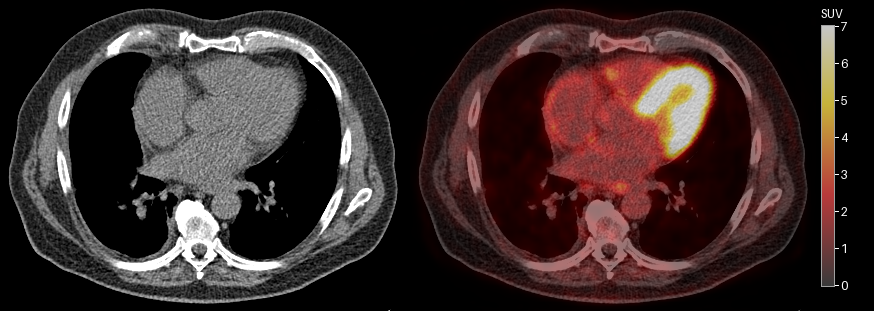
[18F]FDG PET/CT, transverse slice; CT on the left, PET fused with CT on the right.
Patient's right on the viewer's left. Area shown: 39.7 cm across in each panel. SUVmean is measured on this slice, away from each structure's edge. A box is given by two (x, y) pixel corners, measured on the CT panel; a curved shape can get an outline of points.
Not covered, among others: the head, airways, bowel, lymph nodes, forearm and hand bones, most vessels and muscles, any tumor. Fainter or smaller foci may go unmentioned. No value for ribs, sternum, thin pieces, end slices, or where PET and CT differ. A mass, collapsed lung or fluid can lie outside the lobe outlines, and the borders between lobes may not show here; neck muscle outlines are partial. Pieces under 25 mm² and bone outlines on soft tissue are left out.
Chest.
| Structure | Location | Uptake |
|---|---|---|
| lower lobe of the left lung | (229, 167)-(334, 258) | mean SUV 0.6 |
| lower lobe of the right lung | (75, 176)-(176, 257) | mean SUV 0.7 |
| middle lobe of the right lung | (69, 53)-(150, 186) | mean SUV 0.5 |
| upper lobe of the left lung | (249, 56)-(339, 178) | mean SUV 0.5 |
| heart muscle | outline (271, 68) (284, 68) (294, 74) (299, 87) (298, 107) (281, 141) (271, 149) (255, 152) (252, 145) (267, 136) (285, 112) (288, 101) (285, 84) (279, 80) (266, 81) (239, 110) (228, 109) (222, 106) (222, 102) (249, 79) | above the display maximum of SUV 7 |
| left atrium | (166, 130)-(248, 184) | mean SUV 1.6 |
| right atrium | (135, 76)-(188, 144) | mean SUV 1.8 |
| left ventricle | (218, 81)-(287, 146) | mean SUV 5.1 |
| right ventricle | (178, 56)-(265, 103) | mean SUV 2.4 |
| aorta | (185, 102)-(216, 132) and (211, 191)-(241, 218) | mean SUV 1.7 |
| left paraspinal muscles | (206, 264)-(245, 283) | mean SUV 1.0 |
| right paraspinal muscles | (152, 262)-(193, 281) | mean SUV 1.0 |
| left scapula | (346, 189)-(371, 214) | - |
| sternum | (187, 34)-(236, 52) | - |
| vertebrae (parts of three levels) | (183, 201)-(201, 209) and (175, 202)-(188, 230) and (197, 205)-(217, 233) and (183, 242)-(194, 257) and (205, 242)-(214, 257) and (186, 258)-(213, 269) and (197, 271)-(202, 278) | - |
| right ribs | (107, 41)-(118, 55) and (58, 93)-(69, 128) and (58, 152)-(70, 191) and outline (179, 238) (183, 244) (182, 248) (167, 264) (140, 270) (119, 265) (120, 262) (142, 263) (160, 258) (176, 245) | - |
| left ribs | outline (293, 40) (310, 46) (326, 65) (338, 85) (340, 99) (335, 96) (323, 73) (293, 48) and (340, 130)-(349, 165) and outline (339, 190) (341, 192) (338, 204) (326, 226) (320, 232) (323, 226) (320, 222) (321, 218) (332, 197) and outline (217, 240) (226, 251) (243, 260) (279, 263) (266, 268) (248, 269) (235, 266) (216, 250) | - |